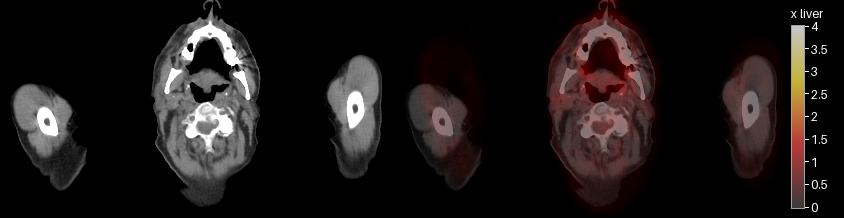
FDG PET/CT, axial slice; left: CT; right: fused PET/CT.
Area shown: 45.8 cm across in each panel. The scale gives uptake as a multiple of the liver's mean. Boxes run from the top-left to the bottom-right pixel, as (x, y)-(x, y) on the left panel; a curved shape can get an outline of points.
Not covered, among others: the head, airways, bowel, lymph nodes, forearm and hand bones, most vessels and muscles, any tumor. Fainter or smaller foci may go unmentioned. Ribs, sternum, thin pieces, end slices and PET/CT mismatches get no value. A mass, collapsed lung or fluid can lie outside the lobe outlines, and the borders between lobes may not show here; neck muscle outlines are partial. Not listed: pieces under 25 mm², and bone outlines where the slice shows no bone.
Level of the upper cervical spine.
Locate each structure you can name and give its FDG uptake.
| Structure | Location | Uptake |
|---|---|---|
| left humerus | (347, 90)-(363, 126) | about 0.1 x liver |
| right humerus | (37, 107)-(57, 134) | about 0.3 x liver |
| cervical vertebrae (parts of three levels) | (194, 102)-(218, 113) and (182, 109)-(231, 144) and (207, 144)-(211, 150) | - |